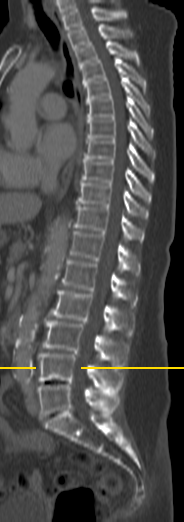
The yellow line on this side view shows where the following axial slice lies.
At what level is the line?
The slice is at L4.
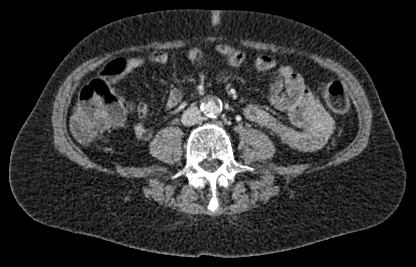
Axial CT, soft-tissue window.
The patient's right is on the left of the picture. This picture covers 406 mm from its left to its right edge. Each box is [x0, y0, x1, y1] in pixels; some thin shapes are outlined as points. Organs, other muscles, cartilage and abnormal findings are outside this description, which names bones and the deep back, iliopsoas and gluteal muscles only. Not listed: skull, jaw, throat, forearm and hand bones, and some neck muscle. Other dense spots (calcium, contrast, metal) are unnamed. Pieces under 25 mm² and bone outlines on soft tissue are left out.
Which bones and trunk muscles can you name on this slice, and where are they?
On this slice:
Part of L3: [218, 176, 227, 186] and [209, 199, 216, 209] and [197, 181, 202, 186]
L4 vertebra: outline 206,125 220,128 228,137 234,161 251,168 235,172 233,178 218,173 214,181 214,200 207,176 197,176 193,184 183,173 172,176 186,166 192,131
Left deep back muscles: [221, 173, 274, 213]
Right deep back muscles: [144, 181, 208, 213]
Left psoas: [238, 127, 273, 161]
Right psoas: [151, 127, 182, 161]